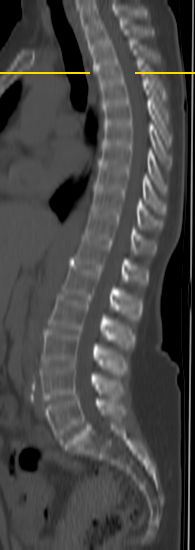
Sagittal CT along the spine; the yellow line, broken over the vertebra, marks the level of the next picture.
Level: T4.
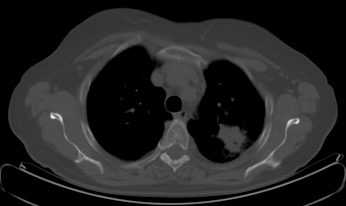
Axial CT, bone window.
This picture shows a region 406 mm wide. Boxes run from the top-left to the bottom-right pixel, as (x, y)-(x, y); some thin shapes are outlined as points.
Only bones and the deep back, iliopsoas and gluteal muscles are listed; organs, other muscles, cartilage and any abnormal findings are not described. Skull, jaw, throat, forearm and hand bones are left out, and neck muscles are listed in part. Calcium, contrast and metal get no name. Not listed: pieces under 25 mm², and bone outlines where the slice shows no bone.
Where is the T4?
At (163, 121)-(188, 149) and (160, 155)-(189, 170).
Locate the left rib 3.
At (266, 97)-(272, 115).
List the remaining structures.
Left scapula: outline (292, 118) (298, 118) (299, 121) (288, 127) (285, 140) (274, 153) (278, 164) (273, 166) (263, 163) (245, 175) (248, 167) (265, 158) (281, 143) (285, 136) (286, 123)
Left rib 4: (258, 126)-(269, 149)
Right paraspinal muscles: (141, 163)-(170, 180)
Right rib 5: (126, 143)-(163, 167)
Right scapula: outline (52, 112) (58, 113) (62, 117) (67, 138) (86, 155) (99, 161) (102, 165) (102, 171) (91, 161) (75, 161) (77, 151) (66, 139) (62, 124) (57, 119) (51, 118)
Sternum: (159, 45)-(200, 65)
Left paraspinal muscles: (179, 163)-(203, 180)
Right rib 3: (80, 76)-(89, 102)
Right rib 2: (113, 37)-(138, 55)
Left rib 2: (226, 55)-(252, 79)
Part of T5: (161, 153)-(168, 158)
Right rib 4: (82, 124)-(97, 151)